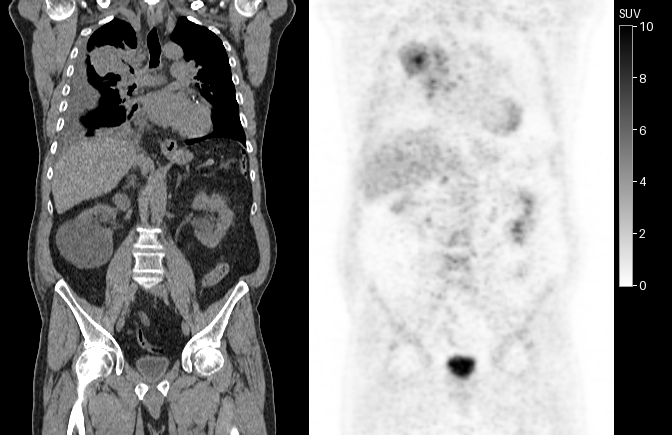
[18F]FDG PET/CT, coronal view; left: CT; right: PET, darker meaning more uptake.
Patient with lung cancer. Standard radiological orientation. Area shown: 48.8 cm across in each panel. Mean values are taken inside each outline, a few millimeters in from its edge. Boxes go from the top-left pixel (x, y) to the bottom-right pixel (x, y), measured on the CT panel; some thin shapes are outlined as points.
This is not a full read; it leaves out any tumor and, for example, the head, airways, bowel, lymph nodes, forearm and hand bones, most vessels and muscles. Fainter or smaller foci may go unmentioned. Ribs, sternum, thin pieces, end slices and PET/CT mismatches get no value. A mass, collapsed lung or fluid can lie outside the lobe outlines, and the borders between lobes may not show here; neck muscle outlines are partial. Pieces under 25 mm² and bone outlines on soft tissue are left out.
The plane lies in the middle of the trunk.
The left adrenal gland is at (176, 172) to (182, 186). The right adrenal gland is at (123, 174) to (134, 186). The urinary bladder is at (136, 356) to (167, 380), peak above SUV 10, the top of the scale. Left kidney (192, 191) to (231, 246): SUVmean 2.6. Right kidney: (75, 204) to (114, 248). The liver is at (51, 137) to (136, 213) and (138, 157) to (151, 171), SUVmean 2.4. Left upper lobe (171, 17) to (238, 121): SUVmean 0.5. The pancreas is at (220, 163) to (228, 168). Stomach, (169, 150) to (192, 164), SUVmean 1.9. Myocardium (179, 101) to (211, 138): SUVmean 2.8. Left atrium (145, 90) to (191, 128): SUVmean 1.5. Left ventricle, (181, 107) to (202, 128), SUVmean 1.9. Aorta (148, 172) to (166, 222) and (163, 43) to (182, 57): SUVmean 1.8. Left iliac vein at (151, 283) to (167, 301). The left external iliac vein is at (181, 321) to (189, 335). Right iliac vein, outline (132, 281) (136, 283) (136, 290) (123, 313) (123, 325) (117, 331) (117, 321) (123, 310) (127, 287), SUVmean 1.5. The inferior vena cava is at (135, 154) to (142, 164). Portal and splenic vein at (199, 159) to (213, 166). Pulmonary artery, (171, 64) to (186, 78) and (139, 77) to (160, 85), SUVmean 1.4. Left gluteus medius (239, 296) to (252, 342): SUVmean 0.9. Right gluteus medius, (47, 298) to (64, 357), SUVmean 1.0. The left gluteus minimus is at (227, 304) to (241, 350), SUVmean 1.0. The right gluteus minimus is at (63, 304) to (78, 350), SUVmean 1.0. Left iliopsoas, outline (171, 244) (179, 251) (191, 270) (195, 299) (200, 311) (203, 311) (233, 287) (222, 308) (199, 331) (194, 333) (171, 297) (167, 263) (167, 255) and (216, 362) to (231, 391), SUVmean 1.0. Right iliopsoas outline (124, 240) (128, 240) (128, 250) (130, 251) (128, 284) (126, 285) (122, 305) (111, 324) (111, 329) (107, 331) (77, 303) (74, 294) (94, 306) (100, 307) (104, 305) (109, 264) (113, 253) and (86, 390) to (88, 393): SUVmean 1.0. Left ilium and acetabulum, outline (241, 279) (246, 283) (247, 290) (231, 307) (222, 335) (219, 337) (219, 346) (204, 348) (195, 357) (192, 355) (189, 358) (191, 370) (185, 370) (181, 365) (182, 352) (185, 345) (215, 318) (218, 311) (227, 303) (232, 291), SUVmean 1.6. Left pubic bone, (157, 381) to (168, 396), SUVmean 1.6. Right ilium and acetabulum outline (59, 279) (64, 281) (76, 303) (84, 312) (116, 341) (123, 360) (119, 374) (115, 370) (117, 362) (114, 359) (110, 359) (106, 353) (86, 350) (84, 346) (85, 339) (79, 322) (70, 306) (56, 290) (56, 283): SUVmean 1.5. Right pubic bone, (135, 382) to (147, 398), SUVmean 1.3. Left clavicle at (192, 0) to (202, 8). The right clavicle is at (97, 0) to (109, 8). Left femur, (194, 347) to (222, 374) and (230, 427) to (238, 434), SUVmean 0.7. Right femur, outline (92, 347) (109, 352) (112, 362) (111, 368) (108, 374) (101, 374) (84, 386) (81, 399) (84, 434) (67, 434) (70, 414) (77, 398) (78, 381) (75, 370) (77, 358) (83, 351), SUVmean 0.8. The left humerus is at (234, 0) to (260, 16), SUVmean 0.7. The right humerus is at (45, 0) to (74, 20), SUVmean 0.7. The vertebrae (parts of four levels) are at (145, 0) to (158, 5) and (134, 229) to (161, 246) and (133, 253) to (163, 273) and (133, 277) to (159, 288), SUVmean 2.9. Right ribs at (98, 17) to (111, 23) and (81, 30) to (90, 35) and (71, 49) to (76, 57) and (66, 66) to (72, 76) and (63, 86) to (69, 95) and (59, 101) to (65, 111) and (56, 118) to (62, 130) and (51, 142) to (55, 153) and (48, 167) to (51, 177) and (48, 201) to (51, 211). Left ribs at (188, 17) to (200, 23) and (208, 26) to (219, 33) and (223, 41) to (229, 50) and (229, 58) to (234, 66) and (232, 75) to (238, 83) and (235, 94) to (242, 104) and (239, 114) to (246, 126) and (246, 141) to (252, 151) and (251, 169) to (253, 179) and (251, 202) to (255, 213).
Increased uptake in or close to the left kidney lies at (203, 221) to (213, 233), (206, 236) to (211, 241) and (216, 199) to (221, 203); highest among them: peak SUV 5.8 in this picture.
Focal uptake in the chest, right of the midline, at (92, 45) to (121, 76): peak SUV 8.8 in this picture. A focus of increased uptake lies in the chest, right of the midline, at (115, 71) to (131, 98); peak SUV 6.0 in this picture. There is a focus of increased uptake in the chest, right of the midline (peak SUV 5.5 in this picture), at (123, 49) to (139, 74). There is a focus of increased uptake in the chest, right of the midline, next to the pulmonary artery (peak SUV 4.1 in this picture), at (135, 88) to (140, 91).